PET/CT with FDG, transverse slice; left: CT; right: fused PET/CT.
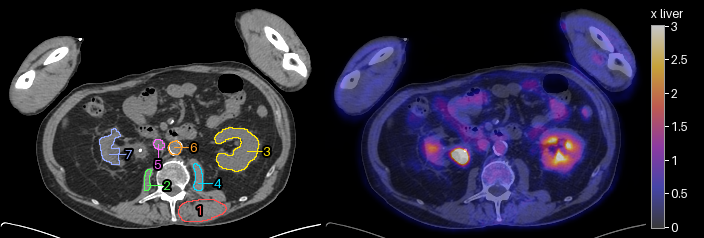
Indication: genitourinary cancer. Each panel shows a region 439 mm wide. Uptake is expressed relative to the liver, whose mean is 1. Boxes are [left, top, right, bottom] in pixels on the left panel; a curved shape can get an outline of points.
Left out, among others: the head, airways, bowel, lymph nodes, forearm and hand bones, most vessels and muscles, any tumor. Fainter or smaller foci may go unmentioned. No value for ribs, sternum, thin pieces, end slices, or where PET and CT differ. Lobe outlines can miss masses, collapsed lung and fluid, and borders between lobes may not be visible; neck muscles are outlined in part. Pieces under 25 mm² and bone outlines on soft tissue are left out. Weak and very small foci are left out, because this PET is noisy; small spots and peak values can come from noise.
Abdominal level.
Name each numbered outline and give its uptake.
1: left paraspinal muscles, about 0.5 x liver
2: right psoas muscle
3: left kidney, about 1.6 x liver
4: left psoas muscle, about 0.4 x liver
5: IVC
6: aorta, about 1.0 x liver
7: right kidney, about 1.2 x liver
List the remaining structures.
Right paraspinal muscles: [118, 202, 169, 222]; about 0.4 x liver
Vertebra: outline 171,160 182,161 189,173 189,179 183,188 178,185 167,185 162,188 162,191 169,197 184,192 183,197 174,202 174,216 176,217 174,221 168,200 157,196 143,202 139,201 159,188 156,177 158,168; about 0.7 x liver
Right rib: [92, 200, 98, 203]
Left ribs: [266, 166, 274, 176] and [240, 197, 246, 200]
On PET there is increased uptake at [221, 137, 231, 143], [227, 150, 243, 164] and [240, 140, 248, 149], in or next to the left kidney (brightest of these: peak above the display maximum of 3 x liver).
Further areas of uptake in the abdomen or pelvis: [126, 148, 143, 164]; peak above the display maximum of 3 x liver.